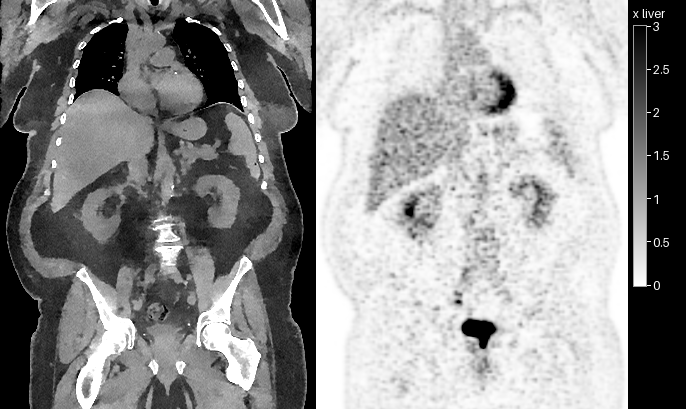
18F-FDG PET/CT, coronal reformat; CT on the left, PET in inverted gray scale on the right.
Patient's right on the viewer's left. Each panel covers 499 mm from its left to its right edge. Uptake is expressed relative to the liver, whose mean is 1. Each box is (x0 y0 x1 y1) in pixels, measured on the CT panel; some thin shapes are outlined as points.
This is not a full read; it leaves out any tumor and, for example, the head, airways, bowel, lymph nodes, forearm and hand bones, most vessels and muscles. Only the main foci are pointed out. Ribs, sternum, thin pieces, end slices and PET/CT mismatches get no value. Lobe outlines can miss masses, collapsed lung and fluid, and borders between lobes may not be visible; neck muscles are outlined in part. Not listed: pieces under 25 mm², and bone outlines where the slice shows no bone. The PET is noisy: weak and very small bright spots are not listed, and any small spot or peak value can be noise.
The plane lies in the middle of the trunk.
Left adrenal gland at (180 159 189 174). Urinary bladder, (147 323 179 335), peak above 3 times the liver's mean, the top of the scale. Left kidney (196 174 239 228): mean uptake 1.2 times the liver's. Right kidney (80 186 120 240) and (119 195 123 200): mean uptake 1.4 times the liver's. Liver (51 89 153 210): here 1.0 times the whole liver's mean. Left lower lobe, (206 83 242 109), mean uptake 0.2 times the liver's. Right lower lobe at (74 95 76 98). Right middle lobe (75 68 121 94): mean uptake 0.2 times the liver's. The left upper lobe is at (172 20 235 92), mean uptake 0.2 times the liver's. Right upper lobe (77 23 126 69): mean uptake 0.2 times the liver's. Pancreas (182 143 217 159): mean uptake 0.6 times the liver's. Spleen (225 111 256 159): mean uptake 0.8 times the liver's. Stomach, (169 116 206 139), mean uptake 0.7 times the liver's. Left thyroid lobe at (154 0 169 8). Right thyroid lobe at (136 0 153 9). Myocardium, outline 179,71 189,71 194,75 201,84 201,90 203,91 199,104 189,112 169,112 160,103 162,99 168,105 182,108 189,105 194,99 195,90 192,84 189,80 178,77, mean uptake 1.9 times the liver's. The left atrium is at (155 73 175 97), mean uptake 0.8 times the liver's. Right atrium (119 71 154 110): mean uptake 0.9 times the liver's. The left ventricle is at (162 76 194 107), mean uptake 1.7 times the liver's. Aorta (136 33 165 78) and (160 159 173 202): mean uptake 0.9 times the liver's. The right iliac artery is at (138 281 144 284) and (132 299 135 303). The left iliac vein is at (169 270 182 283) and (188 293 195 303), mean uptake 0.7 times the liver's. The right iliac vein is at (144 264 154 282) and (134 300 142 309), mean uptake 1.3 times the liver's. Inferior vena cava (128 144 146 185) and (144 115 151 120): mean uptake 0.7 times the liver's. Portal and splenic vein: (187 155 195 162) and (215 140 219 144). Pulmonary artery, (149 48 171 65), mean uptake 0.9 times the liver's. The left gluteus medius is at (243 270 262 332), mean uptake 0.3 times the liver's. Right gluteus medius, (58 288 83 348), mean uptake 0.2 times the liver's. Left gluteus minimus, (232 281 246 334), mean uptake 0.3 times the liver's. Right gluteus minimus, (80 283 95 329), mean uptake 0.2 times the liver's. The left iliopsoas is at (188 250 238 310), mean uptake 0.3 times the liver's. Left psoas at (181 225 184 233). The right iliopsoas is at (92 266 134 318), mean uptake 0.3 times the liver's. Left ilium and acetabulum outline 243,256 246,256 249,260 251,267 240,276 235,284 229,305 229,323 210,324 199,336 200,344 197,345 196,324 199,316 201,313 211,309 229,288 238,272 240,260: mean uptake 0.4 times the liver's. Left pubic bone: (175 358 184 373). Right ilium and acetabulum outline 83,266 90,282 103,298 109,312 118,318 129,319 134,326 134,340 130,348 127,347 126,338 123,338 114,330 108,330 104,327 89,286 77,275 77,271: mean uptake 0.3 times the liver's. The right pubic bone is at (149 358 157 373). Left femur, (203 323 259 390), mean uptake 0.2 times the liver's. Right femur (76 329 125 408): mean uptake 0.3 times the liver's. Left humerus, (253 0 287 40), mean uptake 0.4 times the liver's. Right humerus, outline 32,0 56,0 47,4 36,16 31,27 27,27, mean uptake 0.5 times the liver's. Vertebrae (parts of two levels) (159 224 169 228) and (159 230 178 240) and (156 245 181 255): mean uptake 1.0 times the liver's. Right ribs at (108 18 121 23) and (91 26 99 32) and (79 41 85 48) and (73 60 79 68) and (69 78 74 85) and (68 94 72 104) and (61 113 64 123) and (56 139 59 145) and (51 160 54 167) and (45 189 48 194). The left ribs are at (185 18 199 23) and (213 28 220 34) and (224 44 231 50) and (232 61 236 70) and (238 80 242 88) and (241 96 246 105) and (249 114 252 123) and (255 134 260 140) and (259 155 262 162) and (261 181 265 188).
Increased uptake in or close to the urinary bladder lies at (145 319 179 348); peak above 3 times the liver's mean, the top of the scale. Increased uptake in or close to the left kidney lies at (218 185 224 193) and (221 198 225 203); brightest of these: peak uptake 2.6 times the liver's mean. On PET there is increased uptake at (88 198 100 218) and (112 225 114 227), in or next to the right kidney (brightest of these: peak above 3 times the liver's mean, the top of the scale). The bladder's uptake reaches beyond its CT outline.